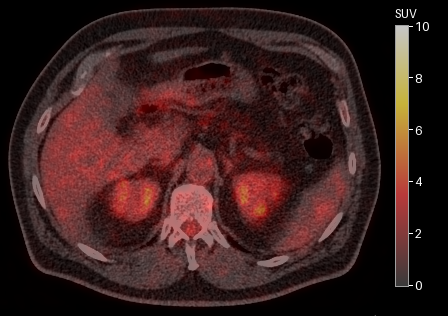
PET/CT with FDG, axial view; fused image.
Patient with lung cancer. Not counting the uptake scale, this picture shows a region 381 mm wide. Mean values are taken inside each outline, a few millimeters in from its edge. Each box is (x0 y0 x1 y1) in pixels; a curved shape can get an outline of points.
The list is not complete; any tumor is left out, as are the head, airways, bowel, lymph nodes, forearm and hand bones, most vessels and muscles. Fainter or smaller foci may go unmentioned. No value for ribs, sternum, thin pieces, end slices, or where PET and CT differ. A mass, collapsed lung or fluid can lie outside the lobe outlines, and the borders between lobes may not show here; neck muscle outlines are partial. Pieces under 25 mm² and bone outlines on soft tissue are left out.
Abdominal level.
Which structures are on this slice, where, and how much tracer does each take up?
On this slice:
Left adrenal gland: (224 155 234 173)
Right adrenal gland: (152 160 169 165)
Left kidney: (233 172 280 219); SUVmean about 3.5, above the liver
Right kidney: (108 178 160 221); SUVmean about 3.4, above the liver
Liver: (41 60 184 241) and (152 48 203 62) and (152 81 172 99); SUVmean about 2.2
Pancreas: (267 152 281 160)
Spleen: (273 161 348 250); SUVmean about 1.8, below the liver
Stomach: (169 60 257 104) and (149 86 158 96); SUVmean about 1.0, below the liver
Aorta: (187 154 215 182); SUVmean about 2.2, similar to the liver
Inferior vena cava: (153 140 180 159); SUVmean about 2.3, similar to the liver
Portal and splenic vein: (136 128 163 140) and (242 148 263 159)
Left deep back muscles: (198 249 258 285); SUVmean about 0.9
Right deep back muscles: (115 248 184 284); SUVmean about 0.8
Vertebrae (parts of two levels): (169 185 212 247) and (187 248 197 268); SUVmean about 2.2
Right ribs: (38 108 51 131) and (33 174 43 205) and (159 220 170 240) and (78 243 104 259)
Left ribs: (339 100 349 125) and (349 152 354 173) and (319 212 341 241) and (211 224 229 247) and (258 255 288 265)
On PET there is increased uptake at (239 185 247 203) and (254 203 265 215), in or next to the left kidney (brightest of these: peak SUV 5.3 in this picture). Increased uptake in or close to the right kidney lies at (118 192 126 200) and (143 187 151 207); brightest of these: peak SUV 5.4 in this picture.